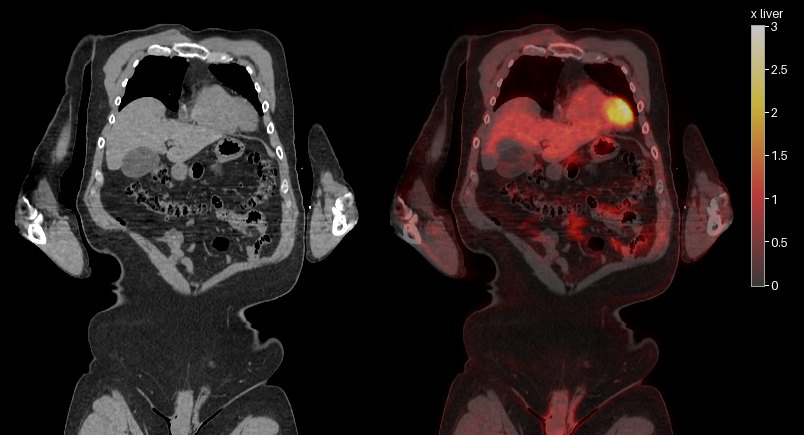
PET/CT with FDG, coronal view; left: CT; right: fused PET/CT.
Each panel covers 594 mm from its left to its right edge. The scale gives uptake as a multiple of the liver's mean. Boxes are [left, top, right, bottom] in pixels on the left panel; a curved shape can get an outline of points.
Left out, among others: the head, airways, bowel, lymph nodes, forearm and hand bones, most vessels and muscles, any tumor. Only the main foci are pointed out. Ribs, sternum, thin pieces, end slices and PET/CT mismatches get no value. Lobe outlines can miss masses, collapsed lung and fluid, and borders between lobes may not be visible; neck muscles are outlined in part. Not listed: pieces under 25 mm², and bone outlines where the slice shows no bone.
The plane lies in the front part of the trunk.
| Structure | Location | Uptake |
|---|---|---|
| gallbladder | [121, 148, 158, 178] | mean uptake 0.3 times the liver's |
| liver | [106, 98, 222, 170] | mean uptake on this slice 0.9 times the whole liver's mean |
| right middle lobe | [120, 75, 180, 112] | mean uptake 0.2 times the liver's |
| left upper lobe | outline 211,66 237,66 243,69 247,73 255,92 255,99 260,105 261,115 256,112 247,99 244,99 243,96 231,88 227,88 217,80 209,69 | mean uptake 0.2 times the liver's |
| right upper lobe | [135, 57, 187, 82] | mean uptake 0.1 times the liver's |
| stomach | [210, 139, 243, 176] and [172, 163, 202, 181] | mean uptake 0.4 times the liver's |
| myocardium | [225, 97, 256, 131] | mean uptake 1.5 times the liver's |
| left ventricle | [234, 103, 253, 126] | mean uptake 2.2 times the liver's |
| right ventricle | [190, 85, 236, 132] | mean uptake 0.9 times the liver's |
| left humerus | [335, 193, 350, 211] | mean uptake 0.2 times the liver's |
| right humerus | [24, 199, 37, 220] | mean uptake 0.4 times the liver's |
| sternum | [174, 42, 208, 58] | - |
| right ribs | [148, 45, 161, 50] and [133, 60, 137, 66] and [121, 79, 126, 87] and [115, 97, 120, 104] and [109, 114, 114, 123] and [98, 138, 103, 147] and [96, 171, 98, 175] | - |
| left ribs | [246, 67, 251, 74] and [255, 82, 260, 91] and [262, 101, 268, 110] and [267, 123, 273, 132] and [276, 146, 282, 157] and [282, 179, 288, 192] | - |